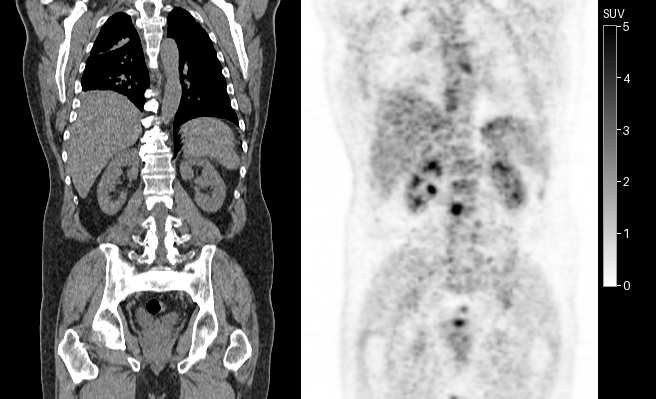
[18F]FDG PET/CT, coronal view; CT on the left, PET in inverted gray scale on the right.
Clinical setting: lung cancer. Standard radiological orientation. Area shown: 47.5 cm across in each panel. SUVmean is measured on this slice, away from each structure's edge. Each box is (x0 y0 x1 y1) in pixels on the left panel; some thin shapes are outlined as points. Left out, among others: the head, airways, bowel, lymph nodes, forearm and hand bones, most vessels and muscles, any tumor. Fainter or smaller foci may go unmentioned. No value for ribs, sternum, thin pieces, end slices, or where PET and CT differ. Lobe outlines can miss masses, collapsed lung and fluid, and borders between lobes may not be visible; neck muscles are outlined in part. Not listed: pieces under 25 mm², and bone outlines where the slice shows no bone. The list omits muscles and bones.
The plane lies in the back part of the trunk.
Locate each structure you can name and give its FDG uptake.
Anatomy and uptake:
- Left kidney: (180 157 224 211); SUVmean about 2.3
- Right kidney: (97 148 138 214); SUVmean about 2.1
- Liver: (68 92 140 198); SUVmean about 1.9
- Left lower lobe: outline 178,47 179,47 181,51 184,51 189,56 191,56 191,66 198,73 200,73 201,75 206,77 207,79 224,79 224,89 226,92 226,96 228,97 229,106 235,114 237,125 235,123 233,123 232,121 229,121 228,119 225,119 224,117 219,117 218,115 196,115 195,117 191,117 190,119 186,119 185,121 183,121 182,123 180,123 176,127 175,136 177,137 176,141 178,142 176,147 179,148 179,149 174,154 174,131 173,130 173,126 178,107 180,106 180,101 182,95 182,86 180,77 182,79 183,75 184,75 184,78 182,79 182,83 185,84 186,91 187,92 189,90 188,92 189,94 192,94 194,91 193,89 191,89 191,84 187,78 188,76 188,60 187,59 184,60 184,63 182,64 182,68 180,72 181,74 180,72 180,62 178,61 180,59 180,51 178,50; SUVmean about 0.6
- Right lower lobe: (81 45 147 110); SUVmean about 0.6
- Left upper lobe: (167 7 223 78); SUVmean about 0.5
- Right upper lobe: (90 13 140 53); SUVmean about 0.6
- Spleen: (180 118 239 169); SUVmean about 1.8
- Aorta: (161 39 181 119); SUVmean about 1.4
On PET there is increased uptake at (196 163 204 169) and (212 195 215 198), in or next to the left kidney (brightest of these: peak SUV 4.4 in this picture). On PET there is increased uptake at (112 176 117 184), (126 161 137 169) and (126 185 133 192), in or next to the right kidney (highest among them: peak over SUV 5, where the scale ends).
A focus of increased uptake lies in the chest, near the midline, next to the right lower lobe and the spine, at (144 88 152 110); peak SUV 3.4 in this picture. Focal uptake in the chest, near the midline, next to the aorta and the spine, at (156 62 160 68): peak SUV 3.1 in this picture. Focal uptake in the lower chest or upper abdomen, near the midline, at (153 81 157 85): peak SUV 3.0 in this picture. Focal uptake in the chest, near the midline, next to the spine, at (144 43 146 46): peak SUV 2.7 in this picture. At the edge of a vertebra, degenerative change or muscle can take up FDG; infection, inflammation or a tumor can look the same.
Further areas of uptake in the abdomen or pelvis: (150 204 160 214) and (154 320 160 325); brightest of these: peak over SUV 5, where the scale ends.